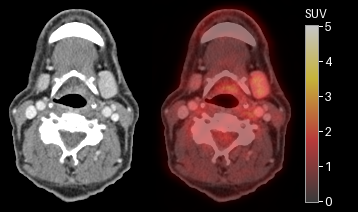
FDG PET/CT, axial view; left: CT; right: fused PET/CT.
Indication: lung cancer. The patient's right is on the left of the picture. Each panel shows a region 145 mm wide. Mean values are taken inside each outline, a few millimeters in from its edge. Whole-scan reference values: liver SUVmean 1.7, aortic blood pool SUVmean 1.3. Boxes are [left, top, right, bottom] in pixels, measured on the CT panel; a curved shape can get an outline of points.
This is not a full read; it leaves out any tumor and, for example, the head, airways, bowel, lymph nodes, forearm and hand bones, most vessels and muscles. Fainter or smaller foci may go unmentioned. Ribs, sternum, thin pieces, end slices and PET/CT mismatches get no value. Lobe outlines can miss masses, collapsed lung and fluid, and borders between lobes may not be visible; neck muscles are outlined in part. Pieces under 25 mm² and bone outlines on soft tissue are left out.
Level of the middle cervical spine.
The cervical vertebra is at outline 51,114 57,117 82,115 86,120 96,120 97,125 105,126 99,129 101,139 78,148 74,154 76,164 71,154 66,154 60,161 62,146 56,141 43,141 40,131 45,122 43,118 50,118, mean SUV 1.1.